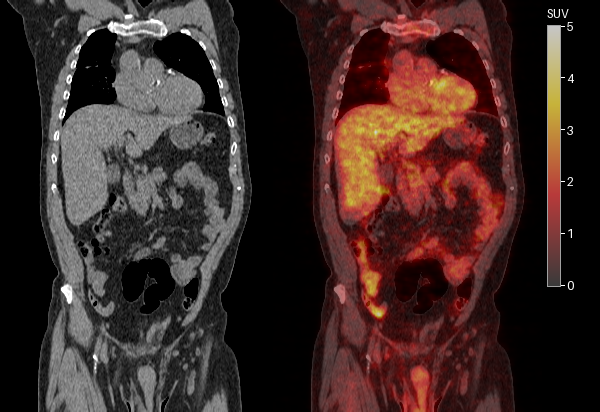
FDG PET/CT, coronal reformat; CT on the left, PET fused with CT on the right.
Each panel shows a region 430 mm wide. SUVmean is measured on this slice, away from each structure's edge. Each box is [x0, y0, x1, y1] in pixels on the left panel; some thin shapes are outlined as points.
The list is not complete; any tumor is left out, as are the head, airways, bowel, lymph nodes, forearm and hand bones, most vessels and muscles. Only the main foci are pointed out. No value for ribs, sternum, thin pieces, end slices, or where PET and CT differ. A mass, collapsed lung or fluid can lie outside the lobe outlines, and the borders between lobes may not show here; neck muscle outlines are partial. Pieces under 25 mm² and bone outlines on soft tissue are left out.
The plane lies in the middle of the trunk.
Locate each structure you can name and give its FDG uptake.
| Structure | Location | Uptake |
|---|---|---|
| gallbladder | [106, 165, 119, 183] | SUVmean about 1.0 |
| liver | [60, 105, 182, 224] | SUVmean about 2.6 |
| right lower lobe | outline 82,96 108,97 112,99 112,102 110,104 93,102 92,104 80,106 71,111 63,123 68,101 | SUVmean about 0.6 |
| right middle lobe | [68, 71, 114, 100] | SUVmean about 0.8 |
| left upper lobe | outline 173,34 183,34 189,37 204,52 206,61 218,86 222,115 217,111 203,109 206,96 200,84 187,74 183,74 172,66 166,65 154,50 155,43 | SUVmean about 0.5 |
| right upper lobe | [74, 30, 116, 74] | SUVmean about 0.6 |
| pancreas | [127, 167, 165, 214] | SUVmean about 1.6 |
| stomach | [169, 118, 203, 149] | SUVmean about 1.3 |
| myocardium | outline 178,73 179,75 187,75 199,84 203,96 202,102 198,108 189,113 181,113 180,115 162,113 154,106 151,97 158,99 167,109 173,110 187,109 195,104 197,98 195,86 189,81 174,80 168,85 160,83 164,77 177,75 | SUVmean about 2.5 |
| right atrium | [113, 71, 149, 108] | SUVmean about 2.2 |
| left ventricle | [152, 81, 196, 109] | SUVmean about 2.6 |
| aorta | [120, 52, 151, 89] | SUVmean about 1.8 |
| right femoral artery | [93, 337, 100, 359] | - |
| right femoral vein | [101, 343, 106, 353] | - |
| portal and splenic vein | [117, 137, 125, 145] and [140, 176, 149, 181] | - |
| main pulmonary artery | [143, 58, 162, 78] | SUVmean about 1.7 |
| right iliopsoas | [71, 303, 91, 344] | SUVmean about 0.7 |
| right ilium | [61, 285, 71, 302] | SUVmean about 1.0 |
| right clavicle | [125, 15, 131, 20] | - |
| sternum | [126, 19, 161, 36] | - |
| right ribs | [109, 22, 115, 33] and [88, 30, 93, 35] and [76, 45, 80, 53] and [71, 60, 75, 68] and [67, 75, 70, 83] and [64, 92, 69, 100] and [60, 109, 64, 119] and [54, 131, 58, 139] and [52, 154, 55, 162] and [52, 184, 55, 192] | - |
| left ribs | [182, 30, 187, 35] and [199, 41, 204, 50] and [209, 60, 214, 68] and [217, 79, 220, 87] and [221, 97, 225, 106] and [227, 116, 233, 126] and [231, 142, 234, 153] | - |
There is increased uptake outside the named organs at [103, 313, 107, 315] (peak SUV 4.5 in this picture).